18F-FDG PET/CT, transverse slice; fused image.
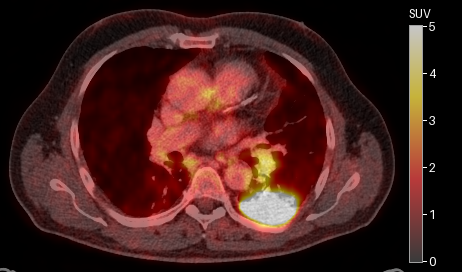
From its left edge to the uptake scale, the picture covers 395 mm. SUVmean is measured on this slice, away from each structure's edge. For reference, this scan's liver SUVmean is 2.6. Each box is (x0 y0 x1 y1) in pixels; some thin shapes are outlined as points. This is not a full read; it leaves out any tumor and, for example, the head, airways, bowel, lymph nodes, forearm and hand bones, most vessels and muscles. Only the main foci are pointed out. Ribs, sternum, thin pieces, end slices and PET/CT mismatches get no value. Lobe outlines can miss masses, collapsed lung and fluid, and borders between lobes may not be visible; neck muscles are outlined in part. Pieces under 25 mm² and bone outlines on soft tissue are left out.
Chest.
[{"structure": "lower lobe of the left lung", "location": "(271 167 309 199)"}, {"structure": "lower lobe of the right lung", "location": "(94 161 188 215)", "uptake": "mean SUV 1.1, below the liver"}, {"structure": "middle lobe of the right lung", "location": "(99 110 118 146)"}, {"structure": "upper lobe of the left lung", "location": "(265 53 325 184)", "uptake": "mean SUV 0.9, well below the liver"}, {"structure": "upper lobe of the right lung", "location": "(79 48 198 173)", "uptake": "mean SUV 0.5, well below the liver"}, {"structure": "left atrium", "location": "(209 127 228 141)"}, {"structure": "aorta", "location": "(166 68 210 112) and (225 164 250 189)", "uptake": "mean SUV 1.9, below the liver"}, {"structure": "pulmonary trunk", "location": "(214 59 256 103)", "uptake": "mean SUV 1.4, below the liver"}, {"structure": "pulmonary artery", "location": "(153 124 198 155)", "uptake": "mean SUV 1.9, below the liver"}, {"structure": "left paraspinal muscles", "location": "(209 219 244 241)", "uptake": "mean SUV 0.9"}, {"structure": "right paraspinal muscles", "location": "(163 218 199 240)", "uptake": "mean SUV 0.7"}, {"structure": "left scapula", "location": "outline 354,173 359,176 356,185 344,191 330,209 309,219 310,214 320,213 335,202 338,193"}, {"structure": "right scapula", "location": "outline 52,179 62,182 73,193 76,205 83,212 92,217 101,218 105,224 80,212 67,191 56,190 50,185"}, {"structure": "sternum", "location": "(180 34 215 47)"}, {"structure": "vertebrae (parts of two levels)", "location": "(188 167 224 200) and (188 205 198 210) and (186 208 224 227) and (214 208 222 212)", "uptake": "mean SUV 1.7"}, {"structure": "right ribs", "location": "(79 53 113 95) and (71 122 78 158) and (80 170 93 197) and outline 186,191 190,200 185,207 171,219 158,224 129,226 111,214 111,211 123,218 150,218 176,206"}, {"structure": "left ribs", "location": "(286 56 313 83) and (326 121 333 149) and (314 168 327 200) and outline 227,197 232,208 244,218 265,227 281,227 282,229 275,232 264,229 261,231 238,222 224,206 224,200"}]
Increased uptake in the chest, left of the midline, next to a left rib and the lower lobe of the left lung covers (239 187 297 225) (peak above the display maximum of SUV 5). Focal uptake in the chest, left of the midline, next to the lower lobe of the left lung and the upper lobe of the left lung, at (258 157 273 182): SUV up to 4.1 here.